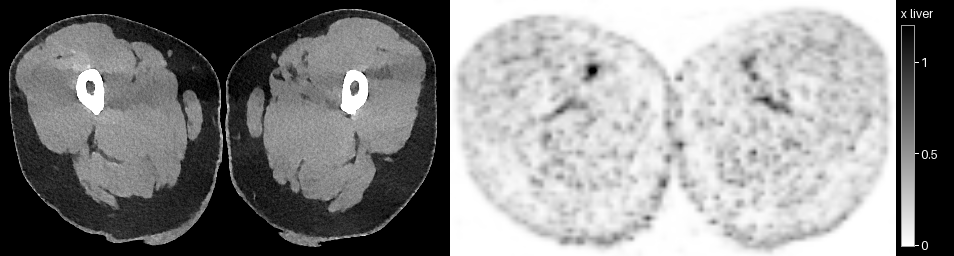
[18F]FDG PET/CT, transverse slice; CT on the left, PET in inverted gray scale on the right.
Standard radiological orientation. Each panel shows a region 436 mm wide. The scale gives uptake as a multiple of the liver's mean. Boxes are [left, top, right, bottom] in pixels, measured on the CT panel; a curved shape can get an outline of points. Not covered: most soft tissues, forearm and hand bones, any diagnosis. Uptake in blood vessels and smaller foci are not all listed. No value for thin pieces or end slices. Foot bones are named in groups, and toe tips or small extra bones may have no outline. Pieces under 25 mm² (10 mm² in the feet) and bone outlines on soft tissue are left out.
Thighs.
Outlined structures:
Left femur: [342, 68, 368, 113]; mean uptake 0.1 times the liver's
Right femur: [76, 67, 104, 113]; mean uptake 0.1 times the liver's